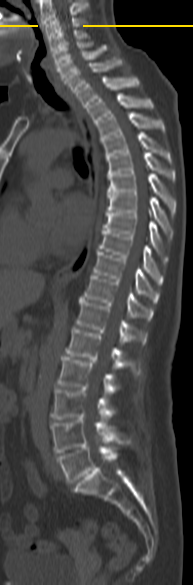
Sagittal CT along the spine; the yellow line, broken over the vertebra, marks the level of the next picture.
The slice is at C3.
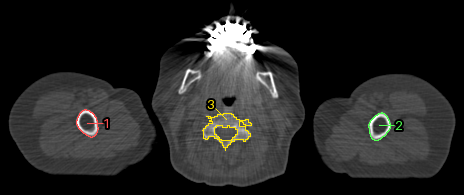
Transverse CT slice, bone window.
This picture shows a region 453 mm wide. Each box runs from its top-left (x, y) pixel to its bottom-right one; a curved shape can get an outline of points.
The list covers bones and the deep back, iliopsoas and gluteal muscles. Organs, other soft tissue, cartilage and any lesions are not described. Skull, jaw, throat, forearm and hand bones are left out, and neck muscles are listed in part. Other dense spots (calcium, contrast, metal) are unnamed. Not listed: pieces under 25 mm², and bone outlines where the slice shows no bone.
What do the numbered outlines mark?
1: right humerus
2: left humerus
3: C3 vertebra